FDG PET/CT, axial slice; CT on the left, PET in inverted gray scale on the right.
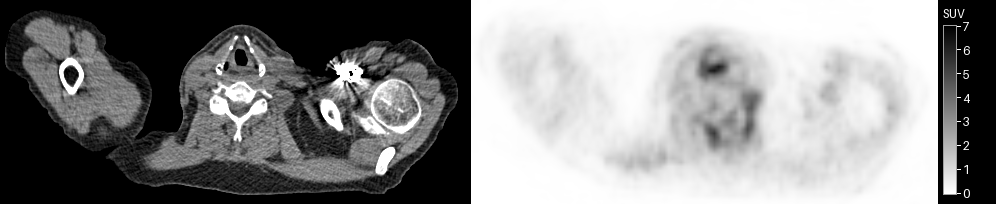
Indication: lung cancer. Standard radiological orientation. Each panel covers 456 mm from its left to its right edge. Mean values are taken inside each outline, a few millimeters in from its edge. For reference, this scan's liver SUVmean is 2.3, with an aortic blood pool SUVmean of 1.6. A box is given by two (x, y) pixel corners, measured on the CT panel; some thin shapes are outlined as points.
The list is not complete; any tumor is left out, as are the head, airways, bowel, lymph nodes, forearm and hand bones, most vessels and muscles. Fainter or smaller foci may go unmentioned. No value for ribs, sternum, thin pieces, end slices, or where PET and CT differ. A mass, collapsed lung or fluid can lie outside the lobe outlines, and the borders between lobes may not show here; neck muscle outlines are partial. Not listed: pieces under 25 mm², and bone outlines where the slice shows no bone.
Level of the middle cervical spine.
[{"structure": "left deep back muscles (part)", "location": "(248, 132)-(270, 155)"}, {"structure": "left clavicle", "location": "(320, 98)-(344, 130)", "uptake": "SUVmean 0.8"}, {"structure": "left humerus", "location": "(371, 80)-(420, 133)", "uptake": "SUVmean 0.5"}, {"structure": "right humerus", "location": "(60, 57)-(83, 94)", "uptake": "SUVmean 0.6"}, {"structure": "left scapula", "location": "(353, 115)-(389, 133) and (376, 147)-(394, 174)", "uptake": "SUVmean 0.8"}, {"structure": "cervical vertebrae (parts of two levels)", "location": "(214, 82)-(256, 101) and (260, 89)-(271, 97) and (211, 95)-(220, 112) and outline (215, 95) (225, 101) (228, 111) (237, 118) (247, 115) (252, 105) (260, 99) (265, 99) (267, 109) (249, 115) (240, 124) (239, 140) (234, 140) (238, 129) (237, 122) (227, 112) (220, 111) (212, 101)", "uptake": "SUVmean 1.9"}]
There is a focus of increased uptake in the middle of the neck, near the midline, next to the spine (peak SUV 6.3 in this picture), at (227, 49)-(257, 80). A focus of increased uptake lies in the middle of the neck, near the midline, next to the left deep back muscles and the spine, at (233, 123)-(256, 147); peak SUV 5.4 in this picture. There is a focus of increased uptake in the middle of the neck, left of the midline, beside the spine (peak SUV 4.9 in this picture), at (270, 92)-(288, 140). There is a focus of increased uptake in the middle of the neck, left of the midline, next to the spine (peak SUV 3.6 in this picture), at (252, 114)-(263, 126). At the edge of a vertebra, degenerative change or muscle can take up FDG; infection, inflammation or a tumor can look the same.